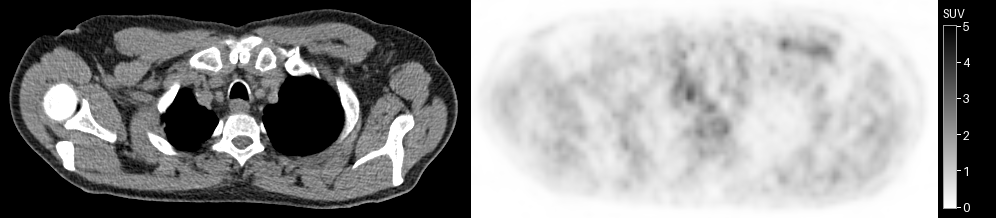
[18F]FDG PET/CT, axial view; left: CT; right: PET, darker meaning more uptake.
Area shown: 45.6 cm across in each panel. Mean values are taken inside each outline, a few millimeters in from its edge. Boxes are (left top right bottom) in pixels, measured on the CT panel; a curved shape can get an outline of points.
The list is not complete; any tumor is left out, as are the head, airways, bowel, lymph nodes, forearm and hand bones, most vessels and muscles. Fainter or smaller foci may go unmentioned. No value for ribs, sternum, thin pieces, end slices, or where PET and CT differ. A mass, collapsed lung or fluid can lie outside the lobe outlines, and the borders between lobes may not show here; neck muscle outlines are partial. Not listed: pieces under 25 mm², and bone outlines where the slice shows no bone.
Lower neck and top of the chest.
Structures:
- Left upper lobe: (263 76 342 154); SUVmean 0.4
- Right upper lobe: (166 90 217 148); SUVmean 0.6
- Left thyroid lobe: (247 76 256 88)
- Left deep back muscles: (247 155 280 183); SUVmean 0.7
- Right deep back muscles: (198 153 235 178); SUVmean 0.9
- Left clavicle: (256 46 278 70); SUVmean 1.4
- Right clavicle: (187 47 221 71); SUVmean 1.5
- Right humerus: (43 83 79 121); SUVmean 0.8
- Left scapula: outline 401,115 411,115 413,126 401,140 402,181 394,184 392,162 388,156 380,155 356,163 385,143 392,122; SUVmean 1.1
- Right scapula: (63 98 114 141) and (56 140 74 169); SUVmean 0.9
- Sternum: (221 36 263 62)
- Vertebra: (212 115 263 165); SUVmean 1.9
- Right ribs: (158 86 178 111) and (213 122 222 134) and (149 133 175 154)
- Left ribs: (284 47 318 77) and (338 81 359 137)